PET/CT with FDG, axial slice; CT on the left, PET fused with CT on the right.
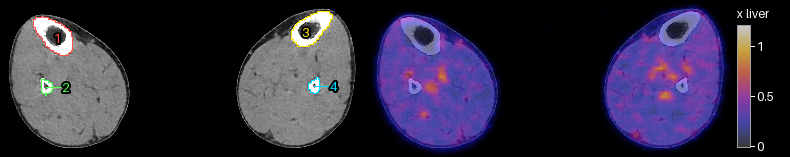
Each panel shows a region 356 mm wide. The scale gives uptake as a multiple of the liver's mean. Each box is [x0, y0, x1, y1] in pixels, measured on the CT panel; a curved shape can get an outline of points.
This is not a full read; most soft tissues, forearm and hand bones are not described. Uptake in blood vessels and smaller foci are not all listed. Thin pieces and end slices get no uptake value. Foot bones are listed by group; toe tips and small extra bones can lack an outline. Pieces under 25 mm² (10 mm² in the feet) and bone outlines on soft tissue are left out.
Lower legs.
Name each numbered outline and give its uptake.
1: right tibia, mean uptake 0.1 times the liver's
2: right fibula
3: left tibia, mean uptake 0.1 times the liver's
4: left fibula